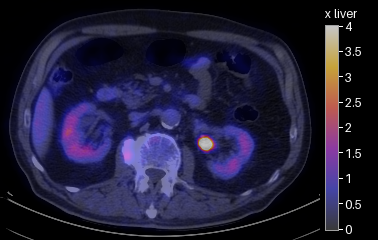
FDG PET/CT, axial slice; PET fused with CT.
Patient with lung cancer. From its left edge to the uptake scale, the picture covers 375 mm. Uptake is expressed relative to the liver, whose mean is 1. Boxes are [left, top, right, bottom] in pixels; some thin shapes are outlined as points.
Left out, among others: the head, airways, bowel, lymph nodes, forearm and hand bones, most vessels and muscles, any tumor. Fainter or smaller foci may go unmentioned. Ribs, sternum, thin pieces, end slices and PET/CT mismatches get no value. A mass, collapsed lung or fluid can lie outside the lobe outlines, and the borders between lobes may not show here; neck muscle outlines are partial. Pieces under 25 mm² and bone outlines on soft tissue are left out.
The slice passes through the abdomen.
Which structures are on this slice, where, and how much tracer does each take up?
| Structure | Location | Uptake |
|---|---|---|
| left kidney | [206, 126, 253, 179] | mean uptake 1.2 times the liver's |
| right kidney | [62, 103, 111, 162] | mean uptake 1.3 times the liver's |
| liver | [32, 87, 52, 156] | here 0.8 times the whole liver's mean |
| pancreas | [122, 84, 153, 108] | mean uptake 0.5 times the liver's |
| aorta | [160, 109, 180, 127] | mean uptake 0.7 times the liver's |
| inferior vena cava | [128, 112, 143, 120] | - |
| left deep back muscles | [160, 190, 224, 218] | mean uptake 0.3 times the liver's |
| right deep back muscles | [77, 187, 146, 217] | mean uptake 0.4 times the liver's |
| left psoas | [182, 148, 192, 178] | - |
| right psoas | [116, 150, 128, 176] | - |
| vertebrae (parts of two levels) | [135, 133, 191, 195] and [141, 184, 147, 191] and [161, 186, 166, 192] and [147, 205, 155, 217] | mean uptake 0.7 times the liver's |
| right ribs | [25, 111, 29, 126] and [32, 157, 42, 170] and [66, 187, 78, 191] | - |
| left ribs | [290, 130, 296, 141] and [269, 171, 278, 182] and [242, 190, 250, 195] | - |
On PET there is increased uptake at [198, 136, 213, 151], in or next to the left kidney (peak above 4 times the liver's mean, the top of the scale).